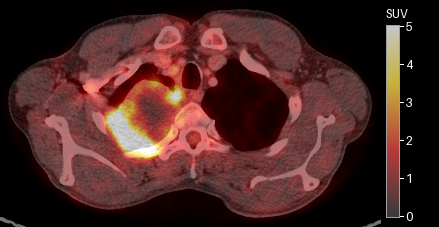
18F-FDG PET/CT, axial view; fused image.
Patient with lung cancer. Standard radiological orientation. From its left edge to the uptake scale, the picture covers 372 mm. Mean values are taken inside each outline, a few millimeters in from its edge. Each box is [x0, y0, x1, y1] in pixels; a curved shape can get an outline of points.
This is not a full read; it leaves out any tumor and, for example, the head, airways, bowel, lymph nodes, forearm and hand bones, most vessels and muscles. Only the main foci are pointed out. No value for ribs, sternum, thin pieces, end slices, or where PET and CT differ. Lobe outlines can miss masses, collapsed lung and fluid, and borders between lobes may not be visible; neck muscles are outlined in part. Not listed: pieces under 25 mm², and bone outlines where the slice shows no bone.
Chest.
The left upper lobe is at [202, 62, 287, 148], SUVmean about 0.5. Right upper lobe at outline 145,65 155,68 157,75 169,78 172,84 143,78 132,86 118,105 114,105 111,100 120,86. Left deep back muscles, [199, 151, 230, 174], SUVmean about 0.9. Right deep back muscles [159, 151, 189, 174]: SUVmean about 0.9. Left clavicle, [201, 29, 226, 49], SUVmean about 1.5. Right clavicle, [154, 27, 180, 48], SUVmean about 1.2. Left scapula outline 330,115 334,121 322,129 319,147 306,165 306,172 318,181 315,187 306,190 299,175 265,179 252,185 256,177 273,177 299,167 317,142 317,118: SUVmean about 0.9. The right scapula is at outline 51,115 63,117 72,138 111,165 93,156 76,154 71,160 74,180 69,185 62,183 62,138 45,121, SUVmean about 0.9. The vertebrae (parts of two levels) are at [174, 103, 209, 127] and outline 200,128 214,142 224,146 226,151 202,148 191,153 182,147 174,150 166,159 160,158 163,149 178,140 182,131 187,131 184,139 195,151 202,139 202,134 197,130 and [191, 163, 195, 176], SUVmean about 1.9. Right ribs at [114, 62, 139, 85] and [93, 114, 105, 133] and outline 172,126 177,131 176,135 157,154 128,156 127,152 149,148 163,140. The left ribs are at [240, 52, 267, 76] and [290, 97, 299, 122] and [208, 122, 218, 138] and [267, 140, 286, 154].
Focal uptake in the chest, right of the midline, next to a right rib, at [106, 107, 157, 155]: peak over SUV 5, where the scale ends. A focus of increased uptake lies in the chest, right of the midline, at [168, 89, 181, 102]; peak over SUV 5, where the scale ends.